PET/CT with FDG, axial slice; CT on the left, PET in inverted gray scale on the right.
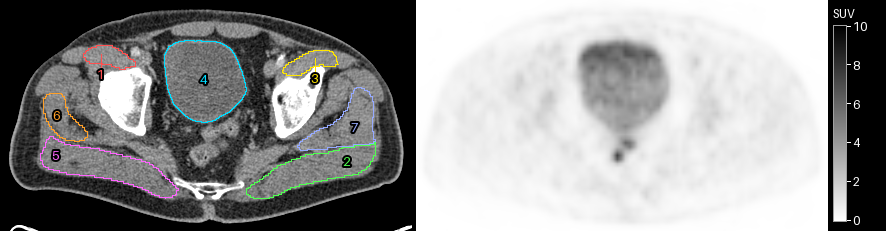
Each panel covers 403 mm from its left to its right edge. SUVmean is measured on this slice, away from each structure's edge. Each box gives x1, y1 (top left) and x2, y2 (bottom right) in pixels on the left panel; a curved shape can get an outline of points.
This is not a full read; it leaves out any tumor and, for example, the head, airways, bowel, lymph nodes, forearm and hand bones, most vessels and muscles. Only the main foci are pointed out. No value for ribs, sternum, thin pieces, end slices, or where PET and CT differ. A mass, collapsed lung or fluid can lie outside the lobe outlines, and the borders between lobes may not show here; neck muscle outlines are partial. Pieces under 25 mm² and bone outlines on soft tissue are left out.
Pelvic level.
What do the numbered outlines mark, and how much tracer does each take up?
1: right iliopsoas muscle, mean SUV 0.8
2: left gluteus maximus, mean SUV 0.6
3: left iliopsoas muscle, mean SUV 0.7
4: bladder, SUV up to 6.9 here
5: right gluteus maximus, mean SUV 0.6
6: right gluteus medius, mean SUV 0.8
7: left gluteus medius, mean SUV 0.9
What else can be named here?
Left external iliac or femoral artery: x1=277 y1=54 x2=285 y2=66
Right external iliac or femoral artery: x1=131 y1=47 x2=139 y2=55
Left external iliac or femoral vein: x1=263 y1=59 x2=278 y2=77
Right external iliac or femoral vein: x1=139 y1=51 x2=152 y2=64
Left gluteus minimus: outline 334,76 341,76 346,84 341,101 316,126 305,130 327,95; mean SUV 0.8
Right gluteus minimus: x1=76 y1=91 x2=115 y2=129; mean SUV 0.8
Left iliac bone and acetabulum: x1=273 y1=67 x2=324 y2=137; mean SUV 1.2
Right iliac bone and acetabulum: x1=100 y1=68 x2=150 y2=135; mean SUV 1.3
Sacrum: x1=174 y1=178 x2=242 y2=198
On PET there is increased uptake at x1=165 y1=42 x2=243 y2=92, x1=179 y1=94 x2=193 y2=103 and x1=198 y1=96 x2=206 y2=105, in or next to the bladder (highest among them: SUV up to 6.9 here).
There is also increased uptake at x1=198 y1=150 x2=206 y2=161 and x1=206 y1=139 x2=216 y2=147 (brightest of these: SUV up to 7.3 here), outside the named organs.